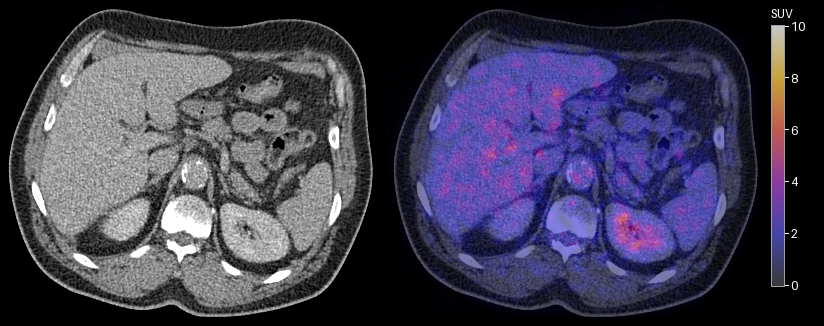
FDG PET/CT, axial slice; CT on the left, PET fused with CT on the right.
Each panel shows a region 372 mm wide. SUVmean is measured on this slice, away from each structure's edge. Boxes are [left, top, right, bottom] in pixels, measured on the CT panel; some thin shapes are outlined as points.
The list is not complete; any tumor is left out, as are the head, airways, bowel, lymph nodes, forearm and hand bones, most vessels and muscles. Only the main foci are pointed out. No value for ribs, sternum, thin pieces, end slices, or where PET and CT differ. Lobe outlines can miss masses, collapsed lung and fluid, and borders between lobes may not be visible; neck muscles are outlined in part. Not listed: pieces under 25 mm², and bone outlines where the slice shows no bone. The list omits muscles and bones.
Abdomen.
Left adrenal gland at [219, 174, 237, 195]. Right adrenal gland at [141, 174, 163, 192]. The left kidney is at [221, 203, 287, 262], SUVmean about 3.2. Right kidney [102, 199, 149, 239]: SUVmean about 2.1. The liver is at [41, 49, 230, 235] and [158, 133, 170, 144], SUVmean about 2.4. Pancreas [202, 117, 230, 141] and [228, 169, 261, 202]: SUVmean about 1.9. The spleen is at [276, 162, 332, 250], SUVmean about 2.2. Stomach, [184, 97, 224, 118], SUVmean about 2.0. Aorta, [182, 163, 207, 188], SUVmean about 2.8. The inferior vena cava is at [148, 149, 178, 173], SUVmean about 2.3. Portal and splenic vein, [121, 128, 160, 152] and [221, 149, 229, 173], SUVmean about 2.3.
On PET there is increased uptake at [230, 213, 253, 242] and [245, 230, 273, 249], in or next to the left kidney (highest among them: peak SUV 5.6 in this picture).